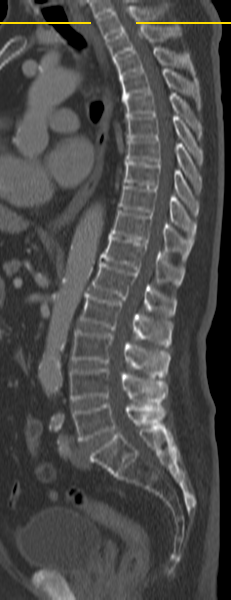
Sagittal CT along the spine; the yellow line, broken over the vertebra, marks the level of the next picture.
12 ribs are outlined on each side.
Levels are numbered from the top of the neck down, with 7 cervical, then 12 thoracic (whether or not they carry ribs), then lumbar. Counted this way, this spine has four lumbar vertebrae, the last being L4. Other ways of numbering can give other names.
The line runs through the body of T1.
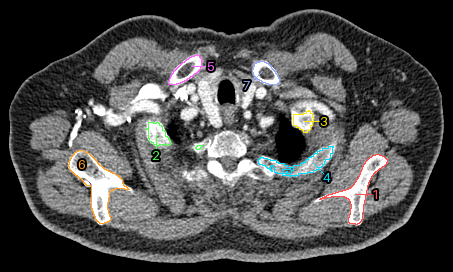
Axial CT, soft-tissue window.
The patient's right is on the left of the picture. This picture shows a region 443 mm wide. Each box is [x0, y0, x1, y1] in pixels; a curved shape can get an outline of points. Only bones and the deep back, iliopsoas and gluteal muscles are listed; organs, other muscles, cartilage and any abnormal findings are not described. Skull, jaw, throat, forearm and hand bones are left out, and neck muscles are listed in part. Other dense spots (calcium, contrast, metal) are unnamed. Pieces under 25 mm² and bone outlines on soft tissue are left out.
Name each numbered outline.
1: left scapula
2: right 1st rib
3: left 1st rib
4: left 2nd rib
5: right clavicle
6: right scapula
7: left clavicle
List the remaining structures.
T1 vertebra: [207, 132, 246, 157] and [207, 162, 243, 183]
Part of T2: [238, 161, 271, 180] and [187, 170, 205, 180] and [210, 162, 220, 166]
Left deep back muscles: [236, 179, 270, 212]
Right deep back muscles: [191, 177, 222, 210]